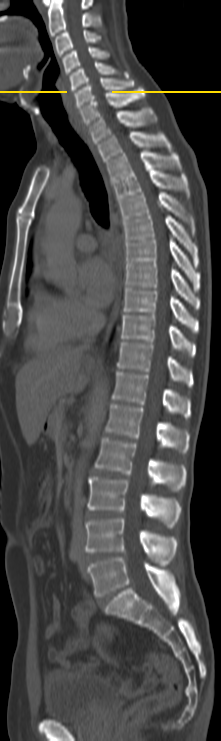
Sagittal CT along the spine; the yellow line, broken over the vertebra, marks the level of the next picture.
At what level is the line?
The slice is at C6.
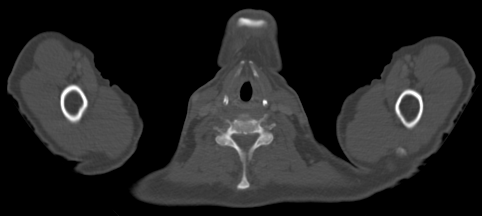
Axial CT, bone window.
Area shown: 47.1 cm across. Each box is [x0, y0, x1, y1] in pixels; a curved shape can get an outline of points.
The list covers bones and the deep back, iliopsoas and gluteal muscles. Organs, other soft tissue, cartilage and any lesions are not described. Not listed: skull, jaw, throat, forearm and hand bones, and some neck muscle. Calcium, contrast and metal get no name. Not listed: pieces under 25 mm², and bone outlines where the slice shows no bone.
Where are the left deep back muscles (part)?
At [253, 150, 279, 179].
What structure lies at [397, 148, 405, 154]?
Left scapula.
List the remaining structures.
Left humerus: [395, 88, 423, 129]
C6 vertebra: outline 264,115 267,115 266,119 259,125 265,133 272,133 272,140 254,148 250,159 248,152 260,136 259,132 233,132 230,135 243,150 243,160 233,146 216,142 217,135 222,133 214,127 226,132 230,124 225,120 259,120 and [265, 124, 275, 129]
Part of C7: [237, 172, 249, 188]
Right deep back muscles (part): [207, 150, 235, 177]
Right humerus: [60, 84, 87, 124]